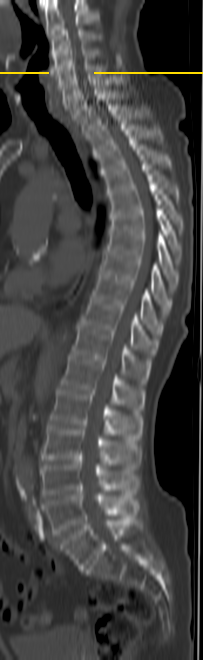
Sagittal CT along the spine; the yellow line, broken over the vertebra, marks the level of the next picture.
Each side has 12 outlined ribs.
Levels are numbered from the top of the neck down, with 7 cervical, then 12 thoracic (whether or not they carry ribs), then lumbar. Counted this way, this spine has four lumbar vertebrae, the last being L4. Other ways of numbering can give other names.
The line runs through the body of C5.
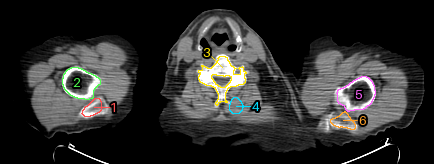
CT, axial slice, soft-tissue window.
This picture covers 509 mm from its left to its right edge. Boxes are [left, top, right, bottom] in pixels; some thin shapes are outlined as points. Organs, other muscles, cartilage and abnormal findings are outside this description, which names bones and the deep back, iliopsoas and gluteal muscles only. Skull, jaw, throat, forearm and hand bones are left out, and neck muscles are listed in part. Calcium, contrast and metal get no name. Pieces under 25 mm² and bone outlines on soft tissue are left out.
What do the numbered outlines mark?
1: right scapula
2: right humerus
3: C5 vertebra
4: left deep back muscles (part)
5: left humerus
6: left scapula
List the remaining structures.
Right deep back muscles (part): [199, 102, 207, 107]